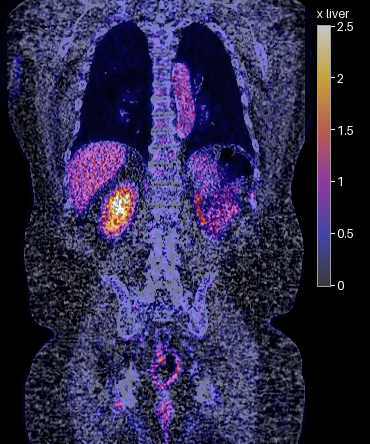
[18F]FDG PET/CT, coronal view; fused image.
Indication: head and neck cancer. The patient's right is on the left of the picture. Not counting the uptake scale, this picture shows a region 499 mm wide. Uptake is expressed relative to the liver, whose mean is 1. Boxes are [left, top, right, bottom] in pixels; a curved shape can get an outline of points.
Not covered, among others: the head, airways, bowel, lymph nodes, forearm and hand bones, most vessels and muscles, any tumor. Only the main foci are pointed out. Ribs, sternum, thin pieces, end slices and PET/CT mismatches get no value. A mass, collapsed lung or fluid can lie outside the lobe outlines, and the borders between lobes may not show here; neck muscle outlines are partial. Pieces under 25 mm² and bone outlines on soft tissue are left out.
The plane lies in the back part of the trunk.
Right kidney [96, 182, 137, 239]: mean uptake 1.7 times the liver's. Liver [69, 142, 125, 211]: here 1.0 times the whole liver's mean. Left lower lobe [175, 51, 252, 160]: mean uptake 0.2 times the liver's. The right lower lobe is at [70, 69, 151, 165], mean uptake 0.2 times the liver's. The left upper lobe is at [178, 23, 230, 66], mean uptake 0.2 times the liver's. Right upper lobe, [87, 22, 150, 87], mean uptake 0.2 times the liver's. The spleen is at [187, 155, 218, 194], mean uptake 0.7 times the liver's. Aorta, [171, 64, 193, 140], mean uptake 0.9 times the liver's. Left deep back muscles, [165, 0, 184, 20] and [183, 255, 203, 272], mean uptake 0.3 times the liver's. The right deep back muscles are at [137, 0, 157, 21], mean uptake 0.4 times the liver's. The left gluteus maximus is at [214, 305, 258, 443], mean uptake 0.2 times the liver's. Right gluteus maximus, [69, 315, 105, 443], mean uptake 0.2 times the liver's. Left gluteus medius [207, 281, 228, 330]: mean uptake 0.1 times the liver's. The right gluteus medius is at [90, 281, 117, 337], mean uptake 0.2 times the liver's. Left psoas [181, 202, 193, 231]: mean uptake 0.2 times the liver's. Right psoas, [134, 193, 149, 232], mean uptake 0.2 times the liver's. Left ilium [190, 271, 217, 335]: mean uptake 0.5 times the liver's. The left ischium is at [194, 381, 207, 402], mean uptake 0.2 times the liver's. Right ilium, [101, 274, 135, 337], mean uptake 0.4 times the liver's. Right hip bone, [116, 365, 135, 408], mean uptake 0.3 times the liver's. Sacrum [132, 292, 153, 330] and [171, 293, 190, 330] and [152, 309, 171, 320]: mean uptake 0.4 times the liver's. Left scapula, outline 241,16 249,23 254,39 259,42 265,53 266,68 264,77 253,49 249,26 and [223, 0, 242, 11] and [205, 0, 210, 3], mean uptake 0.4 times the liver's. The right scapula is at outline 80,0 88,0 97,5 88,9 81,16 75,25 71,43 64,55 60,56 58,53 60,41 73,33 74,23 83,12 84,6, mean uptake 0.3 times the liver's. Vertebrae (parts of 17 levels) [158, 1, 163, 8] and [155, 13, 164, 21] and [164, 19, 180, 31] and [143, 22, 157, 31] and [153, 32, 171, 52] and [153, 54, 170, 68] and [154, 70, 170, 83] and [153, 85, 168, 97] and [152, 100, 170, 113] and [153, 116, 171, 129] and [154, 132, 174, 146] and [152, 148, 176, 163] and [152, 166, 179, 182] and [151, 186, 178, 206] and [152, 208, 178, 220] and [143, 229, 162, 260] and [165, 230, 189, 260] and [146, 251, 179, 280] and [145, 271, 179, 294]: mean uptake 0.5 times the liver's. Right ribs at [138, 23, 144, 28] and [97, 28, 105, 36] and [148, 38, 151, 41] and [88, 45, 93, 55] and [83, 63, 89, 71] and [79, 81, 85, 90] and [75, 100, 81, 109] and [74, 120, 79, 132] and [65, 149, 69, 159] and [64, 174, 68, 184] and [67, 198, 70, 206]. Left ribs at [180, 19, 190, 25] and [208, 23, 220, 33] and [172, 37, 176, 43] and [224, 41, 232, 50] and [231, 59, 237, 66] and [238, 76, 242, 85] and [241, 94, 245, 105] and [244, 114, 250, 126] and [252, 139, 257, 150] and [254, 169, 258, 179] and [251, 198, 255, 207] and [241, 220, 243, 225].
Increased uptake in or close to the right kidney lies at [110, 192, 128, 222]; peak above 2.5 times the liver's mean, the top of the scale.